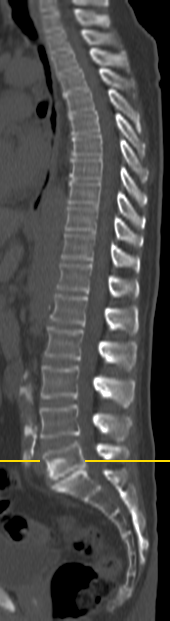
Sagittal CT along the spine; the yellow line, broken over the vertebra, marks the level of the next picture.
The slice is at L5.
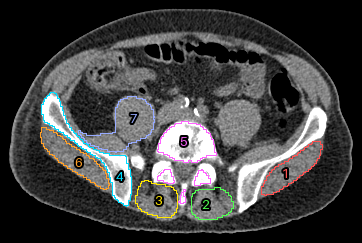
Axial CT, soft-tissue window.
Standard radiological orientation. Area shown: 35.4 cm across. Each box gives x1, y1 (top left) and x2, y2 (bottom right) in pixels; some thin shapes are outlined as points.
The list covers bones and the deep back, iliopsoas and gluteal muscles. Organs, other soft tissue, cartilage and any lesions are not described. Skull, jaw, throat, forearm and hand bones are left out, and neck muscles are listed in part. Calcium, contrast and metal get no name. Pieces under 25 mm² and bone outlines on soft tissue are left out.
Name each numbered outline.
1: left gluteus medius
2: left deep back muscles
3: right deep back muscles
4: right ilium
5: L5 vertebra
6: right gluteus medius
7: right iliopsoas
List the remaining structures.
Left ilium: outline 315,106 325,113 322,134 296,154 267,169 256,200 238,211 238,172 241,167 274,158 290,149 303,132
Sacrum: x1=131 y1=155 x2=145 y2=169 and x1=154 y1=161 x2=165 y2=169 and x1=229 y1=164 x2=236 y2=171 and x1=207 y1=166 x2=213 y2=171
Left psoas: x1=217 y1=101 x2=257 y2=143
Left iliacus: outline 301,119 305,119 302,131 287,148 256,160 246,157 246,153 255,147 287,138